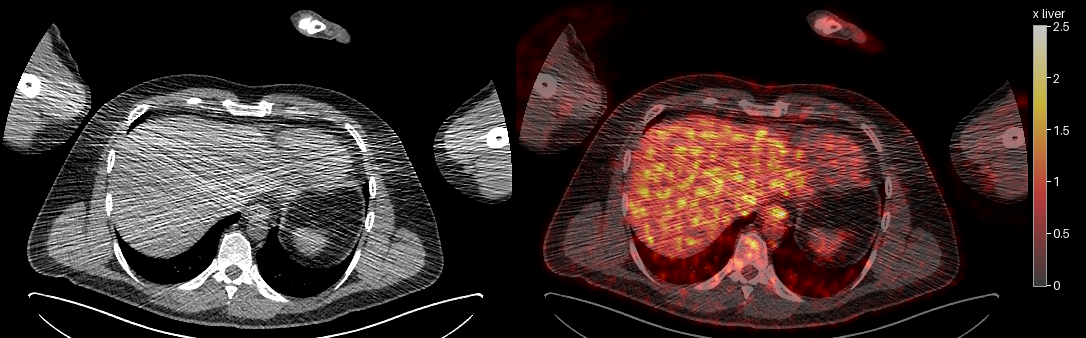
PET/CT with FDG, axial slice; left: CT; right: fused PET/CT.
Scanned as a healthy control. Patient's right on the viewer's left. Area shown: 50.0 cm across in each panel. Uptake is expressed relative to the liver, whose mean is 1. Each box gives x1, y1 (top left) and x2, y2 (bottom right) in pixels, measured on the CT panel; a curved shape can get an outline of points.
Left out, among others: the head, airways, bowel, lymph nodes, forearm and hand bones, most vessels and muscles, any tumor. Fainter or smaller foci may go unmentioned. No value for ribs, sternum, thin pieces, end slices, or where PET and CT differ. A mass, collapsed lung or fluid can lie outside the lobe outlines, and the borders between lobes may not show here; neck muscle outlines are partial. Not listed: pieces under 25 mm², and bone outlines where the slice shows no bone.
Level of the lung bases and upper abdomen.
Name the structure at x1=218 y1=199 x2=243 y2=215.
Inferior vena cava, mean uptake 1.1 times the liver's.
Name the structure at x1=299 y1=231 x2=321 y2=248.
Spleen.
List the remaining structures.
Vertebrae (parts of two levels): x1=214 y1=234 x2=251 y2=283 and x1=226 y1=286 x2=236 y2=297; mean uptake 0.9 times the liver's
Right deep back muscles: x1=181 y1=283 x2=225 y2=305; mean uptake 0.2 times the liver's
Right ribs: x1=127 y1=104 x2=146 y2=122 and x1=107 y1=151 x2=114 y2=171 and x1=106 y1=195 x2=111 y2=216 and x1=115 y1=244 x2=137 y2=280 and outline 214,260 217,262 216,269 200,285 189,289 179,288 202,273
Left deep back muscles: x1=234 y1=288 x2=277 y2=314; mean uptake 0.1 times the liver's
Right ventricle: x1=281 y1=135 x2=323 y2=165
Right middle lobe: x1=129 y1=111 x2=149 y2=130
Sternum: x1=230 y1=103 x2=262 y2=116
Left lower lobe: outline 279,216 278,238 281,244 305,265 327,266 340,262 355,246 343,275 326,290 299,298 279,293 262,278 256,257; mean uptake 0.4 times the liver's
Left upper lobe: x1=362 y1=183 x2=369 y2=204
Left humerus: x1=486 y1=127 x2=508 y2=148; mean uptake 0.3 times the liver's
Right humerus: x1=18 y1=73 x2=40 y2=97; mean uptake 0.2 times the liver's
Right lower lobe: outline 232,214 238,214 237,221 221,229 208,267 188,281 156,284 141,278 124,258 116,238 117,231 136,251 165,259 186,251 216,222; mean uptake 0.5 times the liver's
Myocardium: x1=311 y1=172 x2=327 y2=188
Left ribs: x1=346 y1=124 x2=365 y2=151 and x1=369 y1=177 x2=374 y2=197 and x1=365 y1=212 x2=373 y2=231 and x1=335 y1=252 x2=359 y2=288 and outline 252,266 255,267 262,280 283,300 272,299 262,294 250,274
Aorta: x1=247 y1=218 x2=268 y2=241; mean uptake 0.8 times the liver's
Liver: x1=112 y1=117 x2=266 y2=255; mean uptake on this slice 1.1 times the whole liver's mean